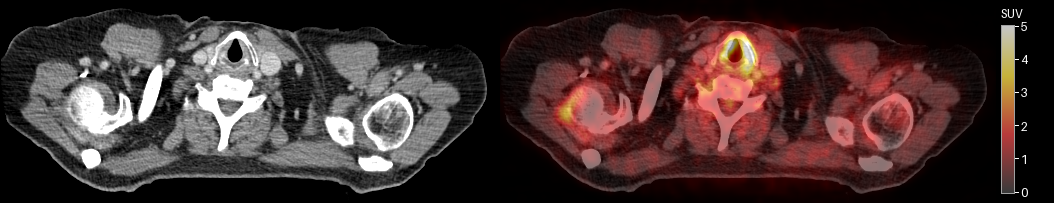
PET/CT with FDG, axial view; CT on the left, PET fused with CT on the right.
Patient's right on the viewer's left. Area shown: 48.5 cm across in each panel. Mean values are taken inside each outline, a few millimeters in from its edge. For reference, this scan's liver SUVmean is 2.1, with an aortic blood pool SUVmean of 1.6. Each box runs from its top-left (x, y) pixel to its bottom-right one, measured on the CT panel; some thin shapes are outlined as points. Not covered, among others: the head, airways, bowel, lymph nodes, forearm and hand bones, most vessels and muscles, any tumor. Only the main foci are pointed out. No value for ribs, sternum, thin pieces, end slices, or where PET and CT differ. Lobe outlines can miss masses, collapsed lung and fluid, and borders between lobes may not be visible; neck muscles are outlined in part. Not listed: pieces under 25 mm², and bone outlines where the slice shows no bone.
Level of the lower cervical spine.
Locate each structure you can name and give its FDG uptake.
Anatomy and uptake:
- Right thyroid lobe: (206, 46) to (213, 58)
- Left deep back muscles (part): (232, 118) to (263, 151); SUVmean 1.1
- Right deep back muscles (part): (186, 113) to (214, 146); SUVmean 1.1
- Left clavicle: (325, 117) to (355, 144); SUVmean 1.2
- Right clavicle: (139, 66) to (162, 121); SUVmean 0.8
- Left humerus: (362, 94) to (412, 151); SUVmean 1.0
- Right humerus: (68, 85) to (105, 128); SUVmean 1.1
- Left scapula: (359, 154) to (391, 170); SUVmean 0.4
- Right scapula: outline (121, 93) (129, 101) (132, 119) (106, 133) (85, 129) (105, 112) (114, 115) (120, 107) and (81, 149) to (99, 167); SUVmean 1.1
- Vertebrae (parts of three levels): (217, 77) to (251, 88) and outline (217, 81) (229, 92) (240, 93) (245, 87) (248, 92) (244, 100) (258, 95) (265, 97) (256, 108) (244, 112) (231, 124) (227, 145) (220, 149) (220, 123) (211, 109) (198, 103) (200, 95) (195, 86) (200, 84) (211, 92) and (184, 100) to (191, 108); SUVmean 1.7
A focus of increased uptake lies in the lower neck, left of the midline, in front of the spine, at (220, 35) to (256, 76); peak above SUV 5, the top of the scale. Focal uptake in the right arm or shoulder, at (62, 105) to (69, 118): peak SUV 3.3 in this picture.